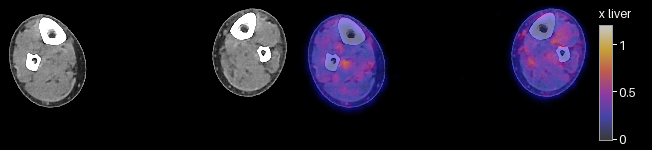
FDG PET/CT, axial view; CT on the left, PET fused with CT on the right.
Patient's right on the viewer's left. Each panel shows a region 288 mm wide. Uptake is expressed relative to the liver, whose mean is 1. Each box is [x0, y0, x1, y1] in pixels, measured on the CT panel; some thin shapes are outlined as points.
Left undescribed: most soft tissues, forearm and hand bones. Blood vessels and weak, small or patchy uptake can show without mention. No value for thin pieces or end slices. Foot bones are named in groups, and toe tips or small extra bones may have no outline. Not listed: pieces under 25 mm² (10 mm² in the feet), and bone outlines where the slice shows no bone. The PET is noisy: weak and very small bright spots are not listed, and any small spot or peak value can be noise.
The slice passes through the lower legs.
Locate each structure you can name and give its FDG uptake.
On this slice:
- Left fibula: [257, 46, 270, 62]
- Right fibula: [26, 52, 40, 71]
- Left tibia: [231, 12, 256, 41]; about 0.1 x liver
- Right tibia: [39, 17, 66, 45]; about 0.1 x liver